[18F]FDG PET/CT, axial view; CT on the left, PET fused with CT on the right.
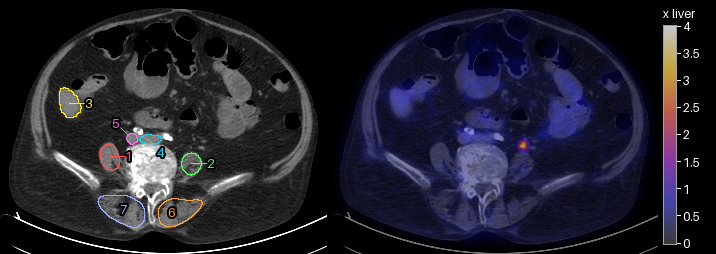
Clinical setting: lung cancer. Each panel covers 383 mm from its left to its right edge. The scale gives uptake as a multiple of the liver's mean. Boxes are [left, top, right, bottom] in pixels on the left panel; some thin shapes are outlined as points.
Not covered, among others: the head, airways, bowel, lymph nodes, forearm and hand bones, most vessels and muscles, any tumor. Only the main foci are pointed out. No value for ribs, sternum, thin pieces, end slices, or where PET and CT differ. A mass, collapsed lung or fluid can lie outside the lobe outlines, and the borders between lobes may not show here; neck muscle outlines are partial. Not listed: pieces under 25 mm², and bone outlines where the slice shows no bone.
Level of the iliac crests.
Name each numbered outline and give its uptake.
1: right psoas muscle, about 0.3 x liver
2: left psoas muscle, about 0.4 x liver
3: liver, here 0.8 times the whole liver's mean
4: left common iliac vein
5: right common iliac vein
6: left paraspinal muscles, about 0.3 x liver
7: right paraspinal muscles, about 0.3 x liver
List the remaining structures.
Left common iliac artery: [161, 133, 172, 140]
Right common iliac artery: [133, 127, 142, 135]
Left iliac bone: [210, 175, 244, 191]
Right iliac bone: outline 55,153 61,154 87,170 96,179 97,184 86,183 60,163 55,158
Vertebrae (parts of two levels): [141, 146, 175, 167] and [131, 154, 160, 182] and [161, 178, 172, 193] and [129, 179, 143, 191] and [136, 188, 144, 197] and [148, 190, 166, 223]
Further areas of uptake in the abdomen or pelvis: [188, 141, 195, 148]; peak above the display maximum of 4 x liver.